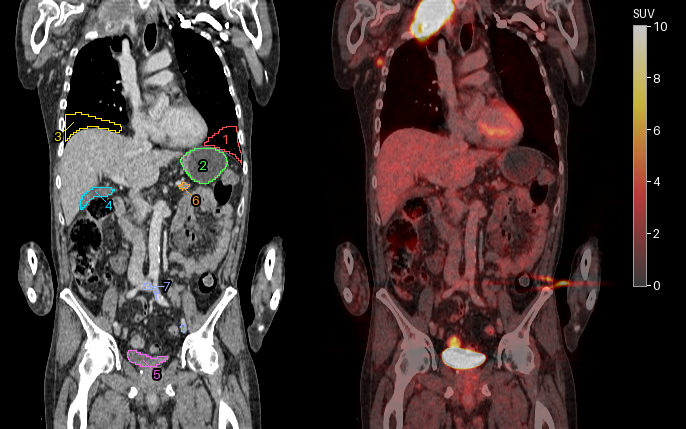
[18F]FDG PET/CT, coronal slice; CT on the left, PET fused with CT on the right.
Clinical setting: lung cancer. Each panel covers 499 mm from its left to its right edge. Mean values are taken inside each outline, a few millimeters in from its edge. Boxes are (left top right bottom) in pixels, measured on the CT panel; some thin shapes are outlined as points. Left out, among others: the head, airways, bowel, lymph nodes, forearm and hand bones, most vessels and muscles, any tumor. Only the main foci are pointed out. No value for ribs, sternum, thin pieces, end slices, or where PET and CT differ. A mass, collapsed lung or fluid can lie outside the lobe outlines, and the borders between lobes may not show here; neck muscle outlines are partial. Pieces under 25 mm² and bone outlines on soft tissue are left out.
The plane lies in the middle of the trunk.
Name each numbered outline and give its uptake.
1: lower lobe of the left lung, mean SUV 0.4
2: stomach with its contents, mean SUV 0.9
3: lower lobe of the right lung, mean SUV 0.7
4: gallbladder, mean SUV 1.7
5: bladder, peak above the display maximum of SUV 10
6: pancreas
7: left iliac vein
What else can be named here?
Liver: (60 129 182 224); mean SUV 2.5
Middle lobe of the right lung: (65 94 126 125); mean SUV 0.6
Upper lobe of the left lung: (172 28 236 136); mean SUV 0.5
Upper lobe of the right lung: (68 39 120 100); mean SUV 0.5
Heart muscle: outline 183,103 191,105 201,112 207,122 207,136 199,145 193,145 192,147 173,145 165,136 166,129 168,134 177,141 191,142 198,139 202,134 202,124 197,119 197,116 191,111 178,110 178,105; mean SUV 2.4
Left atrium: (161 109 174 128)
Right atrium: (131 107 161 140); mean SUV 1.4
Left ventricle: (167 109 201 141); mean SUV 3.2
Aorta: (148 200 162 274) and (144 52 170 72) and (153 97 167 113); mean SUV 1.6
Left iliac artery: (157 292 168 304) and (181 318 184 323)
Left common iliac artery: (152 274 157 287)
Right iliac artery: (127 287 140 297) and (113 320 116 327)
Right common iliac artery: (144 275 150 282)
Right common iliac vein: (129 277 138 284)
Right iliac vein: (115 326 120 334)
IVC: (127 232 144 278) and (131 133 151 151) and outline 133,187 137,187 138,189 135,191 135,196 140,199 140,209 142,210 142,218 140,220 138,220 140,206 135,201 133,201 133,197 130,196 130,191; mean SUV 1.6
Portal or splenic vein: (110 174 128 184) and (174 180 180 184)
Pulmonary artery: (144 69 171 85); mean SUV 1.6
Left gluteus medius: (230 307 239 338)
Right gluteus medius: (56 313 69 353); mean SUV 0.9
Left gluteus minimus: (218 305 232 347); mean SUV 0.8
Right gluteus minimus: (65 303 81 357); mean SUV 0.9
Left iliopsoas muscle: (182 292 222 331) and (212 378 219 392); mean SUV 0.8
Right iliopsoas muscle: (80 288 116 332); mean SUV 0.8
Left iliac bone and acetabulum: outline 228,287 234,288 235,293 225,303 217,319 213,322 212,344 199,344 185,353 184,366 182,366 181,352 185,337 190,333 195,333 204,325 218,306; mean SUV 1.0
Left ischiopubic ramus: (164 384 173 396)
Right iliac bone and acetabulum: outline 63,288 68,288 84,314 96,327 102,332 111,335 114,339 119,368 116,368 115,360 113,359 112,361 112,358 103,349 88,349 85,347 88,338 87,333 75,309 61,297 60,292; mean SUV 1.0
Right ischiopubic ramus: (129 386 135 396)
Left femur: (188 343 217 374) and (218 399 237 428); mean SUV 0.6
Right femur: (67 347 112 428); mean SUV 0.7
Left humerus: (229 0 260 50); mean SUV 0.6
Right humerus: (30 0 59 53); mean SUV 0.7
Left scapula: (210 0 231 16); mean SUV 1.1
Right scapula: (54 0 82 25); mean SUV 1.4
Vertebra: (138 0 149 6)
Right ribs: (85 32 95 38) and (70 49 76 55) and (65 67 71 76) and (63 82 68 91) and (60 99 65 110) and (59 118 64 132) and (58 142 62 154) and (56 176 59 186) and (59 214 62 222)
Left ribs: (181 22 189 27) and (200 32 210 38) and (214 49 220 57) and (224 66 229 76) and (229 86 234 96) and (235 105 240 117) and (238 131 242 145) and (243 161 246 173) and (237 199 243 214)
Increased uptake in or close to the bladder lies at (125 337 169 368); peak above the display maximum of SUV 10.
Increased uptake in the chest, right of the midline covers (93 0 139 44) (peak above the display maximum of SUV 10). There is a focus of increased uptake in the chest, right of the midline (SUV up to 5.9 here), at (60 58 67 65).
There is also increased uptake at (224 277 236 280) (SUV up to 6.4 here), outside the named organs. Uptake is also increased at (226 281 255 287) (peak above the display maximum of SUV 10).